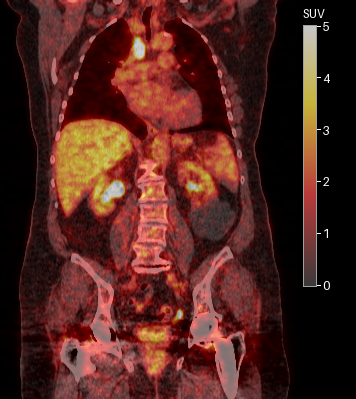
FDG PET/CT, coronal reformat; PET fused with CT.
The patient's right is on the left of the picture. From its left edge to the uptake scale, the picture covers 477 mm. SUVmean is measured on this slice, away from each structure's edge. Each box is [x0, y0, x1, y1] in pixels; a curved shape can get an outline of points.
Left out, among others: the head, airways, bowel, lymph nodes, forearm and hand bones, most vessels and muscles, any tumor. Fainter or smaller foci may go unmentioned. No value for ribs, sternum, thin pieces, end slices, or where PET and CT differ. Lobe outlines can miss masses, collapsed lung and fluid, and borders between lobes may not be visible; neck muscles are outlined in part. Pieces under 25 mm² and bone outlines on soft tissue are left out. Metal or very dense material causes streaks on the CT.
The plane lies in the middle of the trunk.
Left adrenal gland at [173, 152, 180, 156]. Right adrenal gland at [121, 144, 131, 156]. Left kidney, [177, 161, 218, 216], SUVmean 2.0. Right kidney [87, 174, 115, 216] and [114, 167, 121, 175]: SUVmean 2.8. Liver, [55, 120, 130, 214], SUVmean 3.0. Left lower lobe, [179, 111, 232, 136] and [170, 131, 172, 134], SUVmean 0.5. The right lower lobe is at [62, 99, 145, 138], SUVmean 0.8. The right middle lobe is at [68, 75, 123, 102], SUVmean 0.7. Left upper lobe [164, 19, 224, 113]: SUVmean 0.7. Right upper lobe [79, 19, 132, 76]: SUVmean 0.7. The spleen is at [203, 135, 237, 192], SUVmean 2.2. Stomach [173, 135, 192, 147]: SUVmean 2.3. Left thyroid lobe at [156, 0, 159, 5]. The myocardium is at outline 179,88 188,88 196,94 201,103 201,117 195,125 170,128 164,125 164,120 167,122 185,122 192,117 193,113 192,103 187,96 173,95, SUVmean 1.2. The left atrium is at [128, 81, 171, 117], SUVmean 2.1. The left ventricle is at [165, 96, 192, 121], SUVmean 1.9. Aorta [152, 135, 168, 160] and [152, 34, 172, 48]: SUVmean 2.3. The left iliac vein is at [169, 272, 176, 284]. Pulmonary artery, [121, 62, 155, 80] and [158, 52, 172, 68], SUVmean 2.2. Left gluteus medius, [220, 259, 254, 321], SUVmean 0.9. Right gluteus medius [49, 262, 87, 329]: SUVmean 0.9. Left gluteus minimus [210, 281, 227, 316]: SUVmean 0.8. Right gluteus minimus: [83, 290, 95, 321]. Left psoas [168, 187, 191, 269]: SUVmean 1.0. Left iliacus, [191, 257, 211, 286], SUVmean 0.8. Right psoas [112, 191, 135, 263]: SUVmean 1.2. Right iliacus [89, 259, 111, 280]: SUVmean 0.9. Left hip bone outline 224,245 227,245 232,256 225,259 216,268 209,283 211,306 214,312 221,315 221,317 216,320 216,325 202,323 200,326 202,340 199,340 198,344 193,344 189,347 187,346 187,337 191,329 191,320 194,312 192,290 205,276 217,253 222,250: SUVmean 1.1. Left inferior pubic (ischiopubic) ramus and ischium: [176, 358, 183, 370]. The right hip bone is at outline 72,253 77,253 79,257 88,262 92,269 111,285 113,295 108,307 108,314 114,324 116,336 120,343 121,357 128,358 132,363 131,372 128,372 122,359 108,351 97,349 93,344 95,337 89,324 93,321 97,310 98,288 93,277 81,265 72,261, SUVmean 1.1. Sacrum at [134, 266, 164, 272]. Left clavicle at [180, 0, 186, 1]. Right clavicle at [113, 0, 120, 3]. The left femur is at [198, 322, 244, 398], SUVmean 0.7. Right femur [60, 339, 94, 379]: SUVmean 0.6. Right humerus at [67, 0, 75, 1]. Right scapula: [51, 58, 56, 81]. Vertebrae (parts of five levels) [138, 163, 159, 181] and [138, 182, 166, 201] and [140, 204, 166, 222] and [137, 225, 165, 244] and [133, 245, 162, 263]: SUVmean 2.0. The right ribs are at [106, 19, 115, 27] and [89, 36, 94, 42] and [79, 56, 83, 61] and [74, 71, 78, 80] and [68, 88, 72, 95] and [62, 101, 66, 108] and [59, 114, 63, 123] and [55, 131, 59, 139] and [50, 155, 53, 162] and [51, 180, 53, 186] and [55, 202, 57, 207]. Left ribs at [182, 19, 191, 27] and [201, 36, 207, 42] and [212, 56, 216, 63] and [217, 69, 221, 78] and [222, 86, 224, 93] and [225, 99, 229, 106] and [227, 112, 232, 121] and [232, 127, 235, 136] and [238, 150, 240, 156] and [240, 176, 243, 183].
On PET there is increased uptake at [188, 184, 199, 188], in or next to the left kidney (peak above SUV 5, the top of the scale). Increased uptake in or close to the right kidney lies at [101, 182, 123, 201]; peak above SUV 5, the top of the scale.
Focal uptake in the chest, near the midline, next to the right upper lobe, at [134, 37, 143, 57]: peak above SUV 5, the top of the scale.